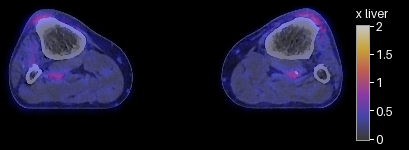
PET/CT with FDG, axial view; PET fused with CT.
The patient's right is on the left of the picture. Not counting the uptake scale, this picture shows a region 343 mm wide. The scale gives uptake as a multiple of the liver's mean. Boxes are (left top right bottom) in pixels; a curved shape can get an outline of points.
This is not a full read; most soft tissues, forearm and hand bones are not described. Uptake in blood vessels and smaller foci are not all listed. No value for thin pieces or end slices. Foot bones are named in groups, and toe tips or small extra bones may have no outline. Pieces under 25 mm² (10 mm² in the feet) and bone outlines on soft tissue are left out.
The slice passes through the lower legs.
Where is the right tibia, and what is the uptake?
At (36 16 86 59); mean uptake 0.1 times the liver's.
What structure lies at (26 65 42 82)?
Right fibula.
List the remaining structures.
Left fibula: (314 63 329 82)
Left tibia: (265 16 318 59); mean uptake 0.1 times the liver's